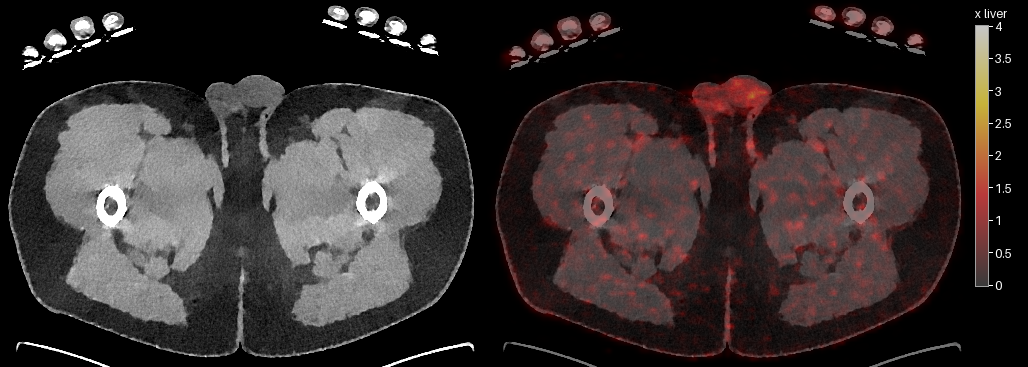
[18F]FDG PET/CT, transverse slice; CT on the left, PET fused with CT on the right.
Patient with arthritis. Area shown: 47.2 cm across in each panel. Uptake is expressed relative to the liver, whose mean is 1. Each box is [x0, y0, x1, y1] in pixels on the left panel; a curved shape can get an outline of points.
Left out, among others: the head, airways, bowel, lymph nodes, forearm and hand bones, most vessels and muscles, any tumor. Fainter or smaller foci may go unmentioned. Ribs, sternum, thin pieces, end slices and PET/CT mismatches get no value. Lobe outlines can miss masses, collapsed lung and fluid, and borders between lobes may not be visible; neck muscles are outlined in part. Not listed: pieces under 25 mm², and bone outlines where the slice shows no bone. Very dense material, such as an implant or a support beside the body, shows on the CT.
Level of the upper thighs, below the pelvic bones.
Anatomy and uptake:
Left gluteus maximus: [300, 236, 404, 321]; about 0.3 x liver
Right gluteus maximus: [78, 242, 182, 320]; about 0.2 x liver
Left femur: [356, 180, 388, 223]; about 0.3 x liver
Right femur: [95, 183, 126, 226]; about 0.4 x liver